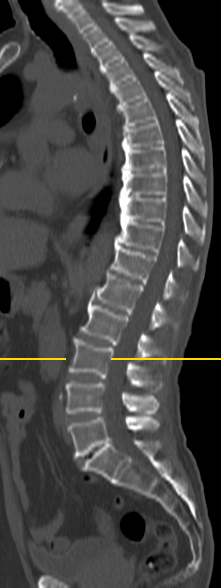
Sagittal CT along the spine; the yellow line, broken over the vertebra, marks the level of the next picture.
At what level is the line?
The line runs through the body of L3.
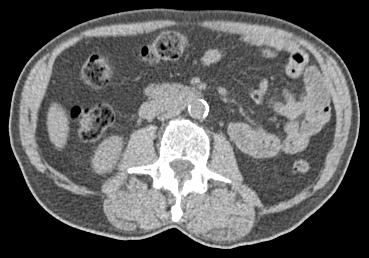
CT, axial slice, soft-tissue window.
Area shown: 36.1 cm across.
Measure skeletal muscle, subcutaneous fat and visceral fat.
Subcutaneous fat: 89 cm², mean density -93 HU
Visceral fat: 214 cm²
Skeletal muscle: 150 cm², mean density 29 HU